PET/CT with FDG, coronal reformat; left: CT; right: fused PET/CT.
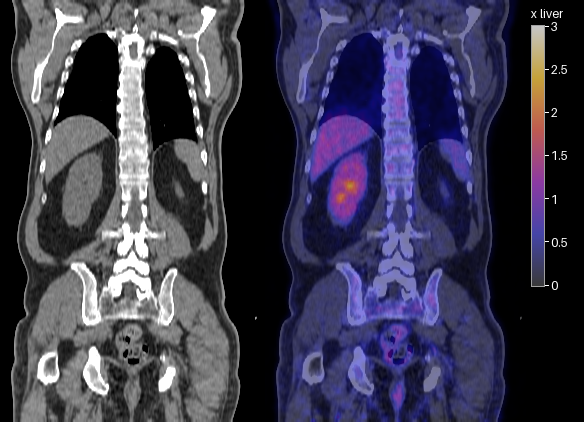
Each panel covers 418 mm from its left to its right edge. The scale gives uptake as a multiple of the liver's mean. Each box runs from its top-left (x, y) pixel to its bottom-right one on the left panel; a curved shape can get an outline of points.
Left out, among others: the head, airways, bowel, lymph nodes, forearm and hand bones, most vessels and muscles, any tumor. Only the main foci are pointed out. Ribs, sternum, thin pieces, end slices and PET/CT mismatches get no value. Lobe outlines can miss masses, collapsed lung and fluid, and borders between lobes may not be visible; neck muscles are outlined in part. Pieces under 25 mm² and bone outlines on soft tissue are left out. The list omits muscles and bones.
The plane lies in the back part of the trunk.
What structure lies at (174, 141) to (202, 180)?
Spleen, mean uptake 0.7 times the liver's.
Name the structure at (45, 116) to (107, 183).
Liver, mean uptake on this slice 1.0 times the whole liver's mean.
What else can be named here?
Right kidney: (62, 153) to (102, 224); mean uptake 1.2 times the liver's
Left kidney: (175, 184) to (183, 196)
Right lower lobe: (56, 44) to (117, 137); mean uptake 0.4 times the liver's
Left lower lobe: (145, 47) to (196, 149); mean uptake 0.3 times the liver's
Right upper lobe: (75, 34) to (111, 58); mean uptake 0.4 times the liver's
Increased uptake in or close to the right kidney lies at (82, 181) to (87, 187); peak uptake 2.3 times the liver's mean.